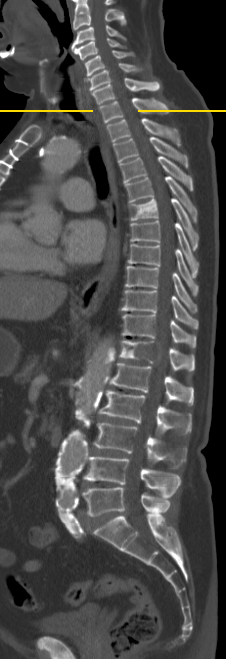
Sagittal CT along the spine; the yellow line, broken over the vertebra, marks the level of the next picture.
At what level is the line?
The line runs through the body of T1.
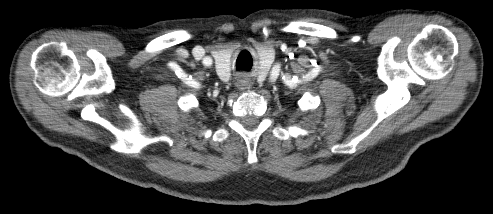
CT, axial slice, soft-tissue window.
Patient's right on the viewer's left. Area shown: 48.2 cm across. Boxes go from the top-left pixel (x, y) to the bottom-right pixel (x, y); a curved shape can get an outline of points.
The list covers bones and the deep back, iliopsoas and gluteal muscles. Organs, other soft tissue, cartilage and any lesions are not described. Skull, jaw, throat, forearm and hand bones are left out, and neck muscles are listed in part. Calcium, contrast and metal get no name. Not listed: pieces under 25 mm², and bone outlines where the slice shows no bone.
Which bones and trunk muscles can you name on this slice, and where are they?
On this slice:
- T1: (233, 93) to (266, 115) and outline (230, 122) (240, 125) (250, 133) (257, 130) (259, 125) (269, 124) (257, 137) (255, 161) (249, 163) (249, 148) (246, 140) (230, 126)
- Part of T2: (213, 128) to (228, 141) and (272, 127) to (288, 139) and (261, 120) to (269, 124)
- Left rib 1: (299, 93) to (320, 107)
- Left rib 2: (285, 127) to (308, 136)
- Right rib 1: (178, 94) to (197, 109)
- Right rib 2: (202, 130) to (211, 136)
- Left clavicle: (286, 22) to (339, 38)
- Right clavicle: (142, 31) to (187, 53)
- Left humerus: (407, 25) to (457, 79)
- Right humerus: (31, 42) to (80, 96)
- Left scapula: outline (395, 37) (399, 40) (393, 49) (394, 59) (407, 61) (423, 83) (411, 84) (409, 100) (380, 122) (355, 151) (334, 152) (337, 143) (347, 143) (374, 120) (373, 102) (389, 88) (378, 76) (378, 59) (384, 44)
- Right scapula: outline (89, 50) (103, 56) (113, 81) (111, 90) (92, 99) (97, 113) (120, 130) (126, 131) (127, 126) (131, 133) (131, 116) (129, 114) (127, 118) (116, 105) (126, 103) (126, 108) (133, 107) (133, 115) (137, 113) (141, 118) (143, 134) (152, 139) (154, 135) (160, 135) (158, 144) (156, 141) (147, 147) (143, 145) (135, 152) (116, 150) (110, 146) (113, 136) (108, 130) (81, 116) (81, 110) (90, 98) (83, 95) (69, 99) (68, 95) (83, 74) (90, 75) (95, 69)
- Left paraspinal muscles: (258, 134) to (289, 163)
- Right paraspinal muscles: (213, 136) to (245, 163)